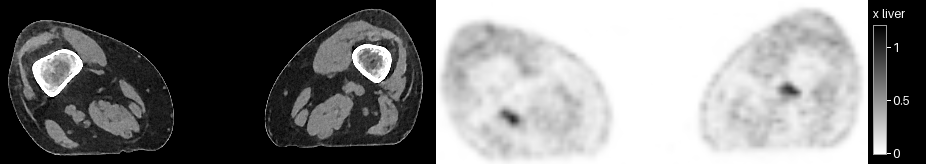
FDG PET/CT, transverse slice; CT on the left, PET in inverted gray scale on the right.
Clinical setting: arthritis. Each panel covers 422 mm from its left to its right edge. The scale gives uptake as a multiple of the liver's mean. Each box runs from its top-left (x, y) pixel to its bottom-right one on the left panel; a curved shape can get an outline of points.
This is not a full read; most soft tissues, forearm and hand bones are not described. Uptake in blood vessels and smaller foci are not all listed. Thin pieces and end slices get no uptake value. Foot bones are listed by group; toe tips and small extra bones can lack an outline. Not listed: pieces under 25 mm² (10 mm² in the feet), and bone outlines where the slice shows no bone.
Thigh level.
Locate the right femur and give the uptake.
At (32, 48) to (81, 96); mean uptake 0.1 times the liver's.
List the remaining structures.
Left femur: (353, 43) to (392, 82); mean uptake 0.1 times the liver's